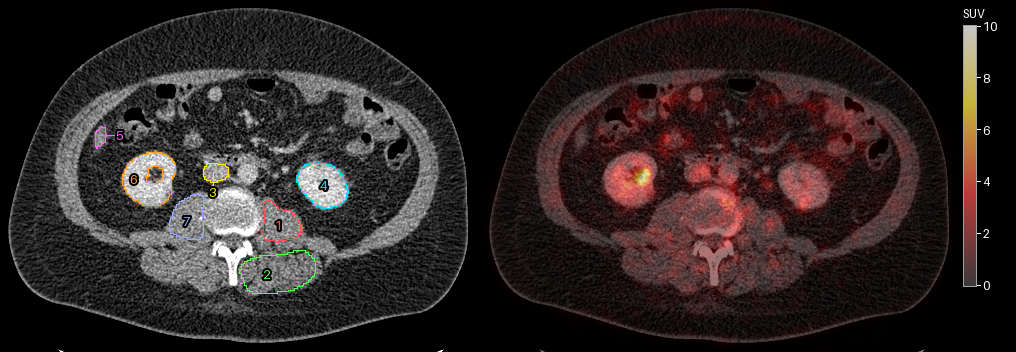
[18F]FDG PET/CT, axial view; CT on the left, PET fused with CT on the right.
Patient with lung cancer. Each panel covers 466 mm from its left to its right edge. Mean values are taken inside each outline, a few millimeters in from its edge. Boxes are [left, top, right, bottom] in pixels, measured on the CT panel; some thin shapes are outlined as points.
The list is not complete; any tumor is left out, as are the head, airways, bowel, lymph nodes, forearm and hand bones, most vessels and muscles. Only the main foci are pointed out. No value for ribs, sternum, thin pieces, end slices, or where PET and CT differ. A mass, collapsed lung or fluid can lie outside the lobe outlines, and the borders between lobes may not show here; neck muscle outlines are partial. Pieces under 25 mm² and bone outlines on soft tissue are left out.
Abdomen.
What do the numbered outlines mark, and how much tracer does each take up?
1: left psoas, SUVmean about 1.2
2: left deep back muscles, SUVmean about 0.8
3: inferior vena cava, SUVmean about 2.8
4: left kidney
5: liver
6: right kidney, SUVmean about 3.0
7: right psoas, SUVmean about 1.1
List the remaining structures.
Aorta: [238, 164, 257, 183]; SUVmean about 1.9
Right deep back muscles: [146, 249, 225, 290]; SUVmean about 0.9
Vertebrae (parts of two levels): [221, 189, 244, 196] and [225, 229, 250, 235] and [211, 242, 220, 254] and [244, 242, 253, 256] and outline 221,246 229,249 231,254 237,249 244,249 246,252 243,258 236,262 236,282 233,285 228,279 227,260 217,254
Increased uptake in or close to the right kidney lies at [142, 167, 169, 186]; peak SUV 9.2 in this picture.